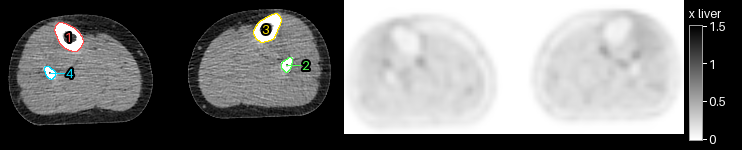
PET/CT with FDG, axial view; CT on the left, PET in inverted gray scale on the right.
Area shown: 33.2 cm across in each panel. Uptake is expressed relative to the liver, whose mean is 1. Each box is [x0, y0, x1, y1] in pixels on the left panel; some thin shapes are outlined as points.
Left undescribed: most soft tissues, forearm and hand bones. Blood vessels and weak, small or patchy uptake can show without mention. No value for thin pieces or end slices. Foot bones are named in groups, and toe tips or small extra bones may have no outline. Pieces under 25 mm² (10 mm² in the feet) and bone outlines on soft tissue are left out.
The slice passes through the lower legs.
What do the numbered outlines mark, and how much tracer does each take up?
1: right tibia, mean uptake 0.1 times the liver's
2: left fibula
3: left tibia, mean uptake 0.1 times the liver's
4: right fibula